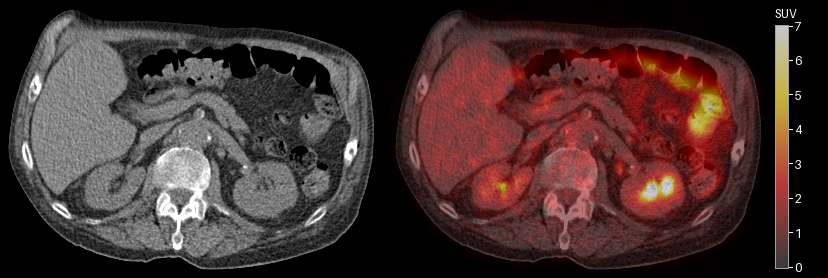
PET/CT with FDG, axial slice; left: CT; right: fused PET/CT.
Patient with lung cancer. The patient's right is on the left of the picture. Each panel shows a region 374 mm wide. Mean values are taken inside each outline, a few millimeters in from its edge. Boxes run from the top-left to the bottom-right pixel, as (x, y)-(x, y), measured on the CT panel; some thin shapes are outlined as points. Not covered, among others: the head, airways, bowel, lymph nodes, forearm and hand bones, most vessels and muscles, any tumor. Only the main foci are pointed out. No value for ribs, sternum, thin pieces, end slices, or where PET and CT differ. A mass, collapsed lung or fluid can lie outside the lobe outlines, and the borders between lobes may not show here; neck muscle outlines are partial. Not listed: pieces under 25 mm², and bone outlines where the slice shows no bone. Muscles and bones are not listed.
The slice passes through the abdomen.
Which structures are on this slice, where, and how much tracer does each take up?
[{"structure": "left kidney", "location": "(233, 161)-(297, 216)", "uptake": "mean SUV 3.2"}, {"structure": "right kidney", "location": "(85, 163)-(144, 210)", "uptake": "mean SUV 2.2"}, {"structure": "liver", "location": "(31, 38)-(135, 193)", "uptake": "mean SUV 1.5"}, {"structure": "pancreas", "location": "outline (178, 89) (186, 92) (188, 98) (199, 92) (218, 95) (234, 107) (247, 130) (233, 130) (225, 118) (206, 103) (191, 99) (173, 100) (172, 92)", "uptake": "mean SUV 1.3"}, {"structure": "aorta", "location": "(178, 118)-(209, 145)", "uptake": "mean SUV 1.5"}, {"structure": "IVC", "location": "(141, 124)-(167, 143)", "uptake": "mean SUV 1.4"}, {"structure": "portal or splenic vein", "location": "(138, 100)-(194, 119) and (216, 114)-(226, 126)", "uptake": "mean SUV 1.5"}]
Increased uptake in or close to the left kidney lies at (253, 176)-(286, 200); peak above the display maximum of SUV 7. On PET there is increased uptake at (111, 183)-(118, 191), in or next to the right kidney (SUV up to 5.2 here).
Further areas of uptake in the abdomen or pelvis: (303, 90)-(334, 133) and (286, 73)-(303, 86); highest among them: SUV up to 6.4 here.